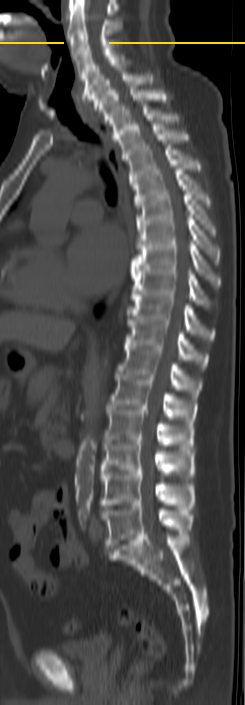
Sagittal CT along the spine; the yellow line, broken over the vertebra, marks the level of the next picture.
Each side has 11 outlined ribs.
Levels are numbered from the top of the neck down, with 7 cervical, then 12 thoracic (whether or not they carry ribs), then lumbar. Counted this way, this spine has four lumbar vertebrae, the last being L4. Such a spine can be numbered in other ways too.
The line runs through the body of C3.
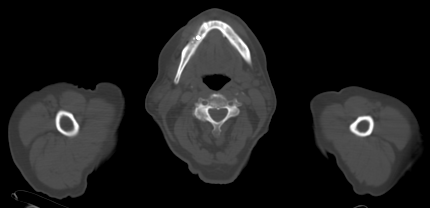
Axial CT, bone window.
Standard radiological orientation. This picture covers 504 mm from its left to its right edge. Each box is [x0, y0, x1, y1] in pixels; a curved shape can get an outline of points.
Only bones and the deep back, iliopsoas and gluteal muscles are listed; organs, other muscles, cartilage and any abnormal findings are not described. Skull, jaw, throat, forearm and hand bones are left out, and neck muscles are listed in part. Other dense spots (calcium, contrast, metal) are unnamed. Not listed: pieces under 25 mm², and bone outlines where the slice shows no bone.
Structures:
C3 vertebra: [193, 94, 240, 135]
Left humerus: [350, 115, 373, 137]
Right humerus: [55, 110, 78, 137]